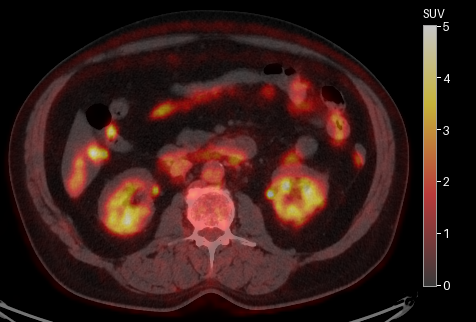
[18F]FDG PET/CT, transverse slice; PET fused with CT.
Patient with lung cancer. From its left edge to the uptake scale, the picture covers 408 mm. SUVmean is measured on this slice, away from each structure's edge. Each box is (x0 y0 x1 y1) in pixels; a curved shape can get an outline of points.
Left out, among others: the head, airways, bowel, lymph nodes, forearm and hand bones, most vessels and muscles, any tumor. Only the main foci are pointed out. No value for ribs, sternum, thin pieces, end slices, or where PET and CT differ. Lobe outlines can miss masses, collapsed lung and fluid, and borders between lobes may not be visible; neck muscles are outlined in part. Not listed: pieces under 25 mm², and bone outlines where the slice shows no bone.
Abdomen.
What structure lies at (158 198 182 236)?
Right psoas muscle, mean SUV 0.5.
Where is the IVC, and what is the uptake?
At (170 160 191 174); mean SUV 2.3.
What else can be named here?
Right paraspinal muscles: (125 247 207 289); mean SUV 0.6
Vertebra: (187 189 254 263); mean SUV 1.8
Liver: (61 112 101 196)
Aorta: (202 160 224 181); mean SUV 1.9
Right kidney: (98 168 154 231); mean SUV 2.2
Pancreas: (178 129 212 150); mean SUV 0.2
Left kidney: (272 163 328 219); mean SUV 2.5
Left psoas muscle: (238 196 263 234); mean SUV 0.4
Left paraspinal muscles: (217 246 288 288); mean SUV 0.6
Increased uptake in or close to the left kidney lies at (267 191 273 196), (282 182 289 189) and (304 185 311 197); brightest of these: peak above the display maximum of SUV 5. On PET there is increased uptake at (123 213 130 225), in or next to the right kidney (SUV up to 4.7 here).
Focal uptake in the liver, at (90 150 97 156): peak above the display maximum of SUV 5.